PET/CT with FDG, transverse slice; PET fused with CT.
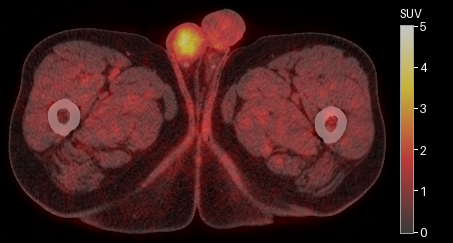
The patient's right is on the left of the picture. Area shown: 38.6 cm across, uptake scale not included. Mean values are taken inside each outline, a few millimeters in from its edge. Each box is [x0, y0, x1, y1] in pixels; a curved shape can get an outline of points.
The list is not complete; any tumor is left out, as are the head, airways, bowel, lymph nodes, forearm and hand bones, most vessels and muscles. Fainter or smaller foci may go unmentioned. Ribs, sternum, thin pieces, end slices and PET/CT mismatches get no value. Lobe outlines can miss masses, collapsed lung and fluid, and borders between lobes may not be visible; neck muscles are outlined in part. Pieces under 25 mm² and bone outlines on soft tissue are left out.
Upper thighs.
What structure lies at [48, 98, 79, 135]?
Right femur, SUVmean 0.8.
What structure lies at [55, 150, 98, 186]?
Right gluteus maximus, SUVmean 0.7.
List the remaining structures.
Left gluteus maximus: [306, 160, 333, 186]; SUVmean 0.8
Left femur: [315, 106, 346, 142]; SUVmean 1.0